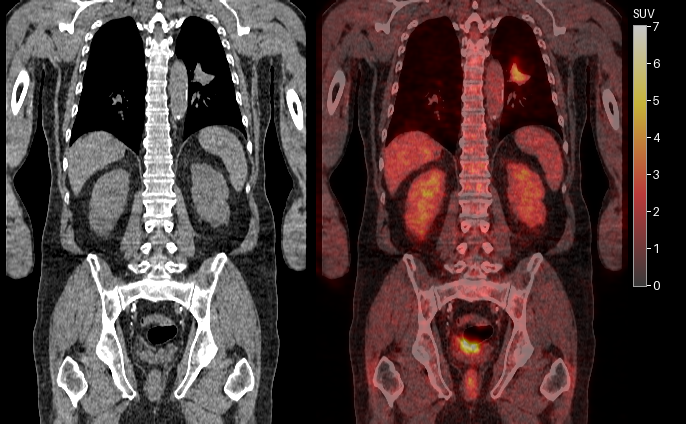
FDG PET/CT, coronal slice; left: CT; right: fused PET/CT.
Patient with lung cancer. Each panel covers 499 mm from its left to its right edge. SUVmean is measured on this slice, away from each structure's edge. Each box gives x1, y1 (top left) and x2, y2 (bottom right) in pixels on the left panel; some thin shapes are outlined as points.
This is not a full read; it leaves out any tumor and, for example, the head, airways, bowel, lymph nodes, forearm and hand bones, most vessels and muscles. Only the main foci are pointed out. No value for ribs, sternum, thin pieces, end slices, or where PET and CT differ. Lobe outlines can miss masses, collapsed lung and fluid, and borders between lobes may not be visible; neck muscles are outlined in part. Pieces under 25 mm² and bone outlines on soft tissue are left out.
The plane lies in the back part of the trunk.
On this slice:
Left kidney: x1=190 y1=163 x2=229 y2=224; SUVmean 2.6, similar to the liver
Right kidney: x1=89 y1=167 x2=128 y2=234; SUVmean 2.9, above the liver
Liver: x1=68 y1=131 x2=125 y2=194; SUVmean 2.4
Left lower lobe: x1=183 y1=58 x2=245 y2=138; SUVmean 0.6, well below the liver
Right lower lobe: x1=70 y1=64 x2=145 y2=151; SUVmean 0.7, well below the liver
Left upper lobe: x1=175 y1=17 x2=231 y2=78; SUVmean 0.6, well below the liver
Right upper lobe: x1=84 y1=17 x2=143 y2=76; SUVmean 0.6, well below the liver
Spleen: x1=199 y1=126 x2=246 y2=190; SUVmean 1.7, below the liver
Aorta: x1=169 y1=60 x2=187 y2=121; SUVmean 1.6, below the liver
Left deep back muscles: x1=162 y1=0 x2=180 y2=18; SUVmean 0.9
Right deep back muscles: x1=134 y1=0 x2=154 y2=20; SUVmean 1.0
Right gluteus maximus: x1=53 y1=330 x2=56 y2=339
Left gluteus medius: x1=216 y1=263 x2=256 y2=355; SUVmean 0.8
Right gluteus medius: x1=53 y1=261 x2=93 y2=361; SUVmean 1.0
Left gluteus minimus: outline 214,321 217,323 217,327 221,335 228,343 228,354 224,352 216,334 214,333
Right gluteus minimus: outline 96,310 98,310 99,311 99,318 100,319 100,320 99,321 99,324 97,326 97,327 96,328 96,331 95,332 95,342 94,342 93,343 93,346 92,346 91,347 89,352 83,352 83,349 84,348 86,343 87,343 88,342 88,341 90,339 90,338 91,338 92,337 92,336 93,336 94,335 94,332 95,332 96,331 96,323 95,322 94,322 94,315 95,315 96,314
Left psoas: x1=175 y1=189 x2=193 y2=254; SUVmean 1.0
Left iliacus: x1=195 y1=266 x2=206 y2=282
Right psoas: x1=122 y1=189 x2=140 y2=260; SUVmean 1.0
Right iliacus: x1=102 y1=263 x2=114 y2=286
Left ilium, acetabulum and ischium: outline 218,253 224,253 226,260 210,298 208,325 213,344 217,347 217,350 208,363 196,373 192,382 187,386 184,395 180,399 176,399 174,390 182,382 188,369 190,347 197,331 197,319 188,306 190,305 195,285 201,291 209,287 214,279 211,266; SUVmean 1.2
Right ilium, acetabulum and ischium: outline 88,253 95,255 102,286 107,291 111,291 116,285 116,290 118,289 117,295 120,310 112,325 121,349 123,374 135,392 132,399 122,397 122,390 115,384 112,371 96,354 96,345 102,331 102,300 86,258; SUVmean 1.2
Sacrum: x1=119 y1=278 x2=192 y2=307; SUVmean 1.4
Left femur: x1=224 y1=358 x2=253 y2=400; SUVmean 0.7
Right femur: x1=57 y1=356 x2=86 y2=406; SUVmean 0.8
Left humerus: x1=286 y1=88 x2=302 y2=130; SUVmean 0.6
Right humerus: x1=11 y1=71 x2=28 y2=115; SUVmean 0.7
Left scapula: outline 218,0 227,0 226,3 228,7 234,11 238,23 241,26 248,26 248,31 245,35 241,35 239,37 235,15 229,8
Right scapula: outline 71,0 105,1 96,1 80,10 73,21 72,33 68,33 65,29 61,31 59,24 68,24 73,20 77,4 and x1=107 y1=0 x2=112 y2=1; SUVmean 0.7
Vertebrae (parts of 17 levels): x1=157 y1=2 x2=160 y2=8 and x1=149 y1=13 x2=165 y2=23 and x1=162 y1=21 x2=176 y2=31 and x1=144 y1=24 x2=153 y2=31 and x1=148 y1=39 x2=169 y2=53 and x1=148 y1=54 x2=168 y2=68 and x1=147 y1=69 x2=166 y2=83 and x1=147 y1=84 x2=165 y2=97 and x1=146 y1=98 x2=167 y2=110 and x1=147 y1=113 x2=168 y2=125 and x1=145 y1=128 x2=170 y2=142 and x1=143 y1=143 x2=170 y2=157 and x1=143 y1=161 x2=172 y2=175 and x1=143 y1=178 x2=174 y2=196 and x1=143 y1=199 x2=174 y2=217 and x1=145 y1=220 x2=172 y2=232 and x1=140 y1=242 x2=150 y2=252 and x1=166 y1=242 x2=176 y2=252 and x1=129 y1=261 x2=182 y2=277; SUVmean 1.9
Right ribs: x1=91 y1=21 x2=100 y2=29 and x1=136 y1=24 x2=142 y2=29 and x1=85 y1=34 x2=91 y2=42 and x1=146 y1=38 x2=149 y2=46 and x1=82 y1=47 x2=87 y2=55 and x1=145 y1=49 x2=147 y2=55 and x1=79 y1=62 x2=84 y2=70 and x1=76 y1=83 x2=81 y2=95 and x1=71 y1=105 x2=76 y2=117 and x1=65 y1=129 x2=69 y2=140 and x1=63 y1=158 x2=67 y2=170 and x1=65 y1=193 x2=67 y2=202
Left ribs: x1=206 y1=15 x2=217 y2=22 and x1=175 y1=19 x2=182 y2=27 and x1=218 y1=28 x2=225 y2=35 and x1=168 y1=36 x2=171 y2=44 and x1=222 y1=39 x2=229 y2=48 and x1=227 y1=54 x2=232 y2=65 and x1=232 y1=73 x2=237 y2=83 and x1=236 y1=92 x2=241 y2=104 and x1=243 y1=116 x2=246 y2=127 and x1=247 y1=141 x2=250 y2=153 and x1=247 y1=184 x2=248 y2=190
On PET there is increased uptake at x1=107 y1=191 x2=115 y2=196, in or next to the right kidney (peak SUV 4.5 in this picture).
Focal uptake in the chest, left of the midline, next to the left upper lobe and the left lower lobe, at x1=196 y1=68 x2=207 y2=80: peak SUV 4.2 in this picture.
Further areas of uptake in the abdomen or pelvis: x1=144 y1=338 x2=162 y2=352; peak SUV 6.9 in this picture.